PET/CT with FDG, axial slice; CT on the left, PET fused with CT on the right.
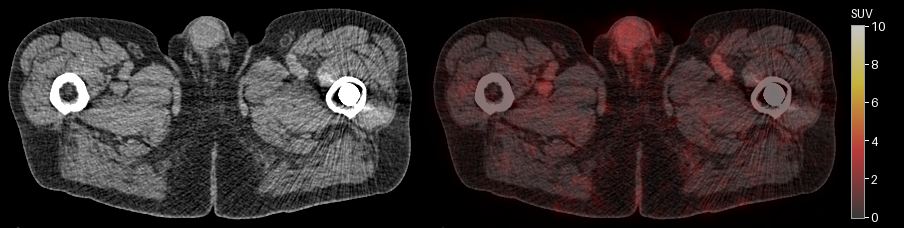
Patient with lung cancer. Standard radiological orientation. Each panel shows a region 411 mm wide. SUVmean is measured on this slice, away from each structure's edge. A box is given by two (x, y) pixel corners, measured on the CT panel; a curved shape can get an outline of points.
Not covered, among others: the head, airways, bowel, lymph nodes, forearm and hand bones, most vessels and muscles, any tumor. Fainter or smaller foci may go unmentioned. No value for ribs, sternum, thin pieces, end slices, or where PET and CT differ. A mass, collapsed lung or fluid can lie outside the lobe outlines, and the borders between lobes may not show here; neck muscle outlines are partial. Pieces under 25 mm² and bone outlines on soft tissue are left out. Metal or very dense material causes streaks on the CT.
Level of the upper thighs, below the pelvic bones.
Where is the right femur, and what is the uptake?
At (50, 72)-(88, 114); SUVmean about 0.6.
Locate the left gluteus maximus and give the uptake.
At (269, 134)-(370, 190); SUVmean about 0.6.
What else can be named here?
Right gluteus maximus: (63, 130)-(159, 193); SUVmean about 0.6
Left femur: (326, 76)-(365, 117); SUVmean about 0.5